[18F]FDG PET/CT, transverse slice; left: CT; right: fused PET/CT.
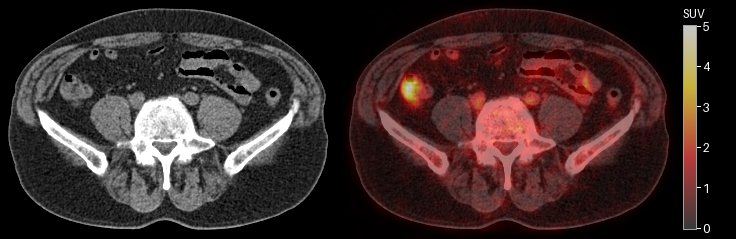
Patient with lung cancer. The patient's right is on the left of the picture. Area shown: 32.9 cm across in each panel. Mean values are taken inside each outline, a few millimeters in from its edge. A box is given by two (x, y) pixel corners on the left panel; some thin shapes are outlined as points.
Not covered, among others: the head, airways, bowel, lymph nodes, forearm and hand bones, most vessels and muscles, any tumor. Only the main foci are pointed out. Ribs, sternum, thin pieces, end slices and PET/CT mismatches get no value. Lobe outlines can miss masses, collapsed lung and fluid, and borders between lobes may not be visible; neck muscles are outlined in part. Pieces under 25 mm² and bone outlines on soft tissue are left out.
Lower abdomen, at the iliac crests.
Outlined structures:
Left common iliac artery: (184, 93)-(198, 105)
Right common iliac artery: (130, 93)-(143, 99)
Right common iliac vein: (130, 99)-(141, 108)
Left deep back muscles: (173, 166)-(223, 209); SUVmean 0.6
Right deep back muscles: (107, 162)-(160, 209); SUVmean 0.6
Left gluteus medius: (253, 146)-(283, 165)
Right gluteus medius: (48, 139)-(84, 167)
Left psoas: (198, 96)-(238, 138); SUVmean 0.7
Right psoas: (91, 96)-(130, 138); SUVmean 0.5
Left ilium: outline (290, 109) (294, 115) (286, 130) (248, 159) (238, 172) (228, 175) (224, 168) (227, 157) (239, 146) (257, 139) (283, 119); SUVmean 1.3
Right ilium: outline (37, 109) (71, 136) (103, 153) (107, 162) (103, 175) (93, 172) (78, 153) (51, 136) (42, 127); SUVmean 1.1
Vertebrae (parts of two levels): outline (156, 100) (168, 100) (183, 107) (195, 133) (213, 143) (209, 148) (191, 153) (190, 158) (183, 153) (174, 156) (169, 165) (167, 189) (164, 187) (164, 168) (157, 156) (147, 153) (138, 162) (132, 148) (118, 145) (134, 138) (134, 123) (139, 113) (145, 103) and (142, 156)-(153, 164) and (179, 156)-(184, 161); SUVmean 1.7
Further areas of uptake in the abdomen or pelvis: (64, 83)-(72, 94); peak above SUV 5, the top of the scale.